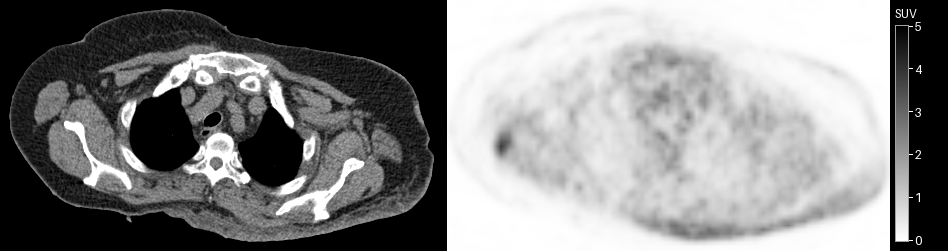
[18F]FDG PET/CT, transverse slice; CT on the left, PET in inverted gray scale on the right.
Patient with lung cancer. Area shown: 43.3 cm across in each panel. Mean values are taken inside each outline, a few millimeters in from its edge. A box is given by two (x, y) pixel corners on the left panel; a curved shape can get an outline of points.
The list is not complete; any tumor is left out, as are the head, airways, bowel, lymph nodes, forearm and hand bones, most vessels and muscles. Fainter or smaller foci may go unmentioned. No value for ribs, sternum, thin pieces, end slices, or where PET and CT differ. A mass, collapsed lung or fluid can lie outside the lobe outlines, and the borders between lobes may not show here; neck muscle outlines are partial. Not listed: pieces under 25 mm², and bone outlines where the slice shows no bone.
Lower neck and top of the chest.
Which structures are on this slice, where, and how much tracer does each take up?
Left upper lobe (240, 110)-(300, 185): SUVmean 0.7. The right upper lobe is at (131, 90)-(197, 169), SUVmean 0.6. Left deep back muscles (215, 180)-(245, 205): SUVmean 0.9. Right deep back muscles, (177, 175)-(207, 197), SUVmean 1.0. Left clavicle, (240, 75)-(260, 91), SUVmean 1.6. The right clavicle is at (195, 69)-(212, 83). Left scapula outline (351, 157) (363, 164) (346, 176) (328, 201) (326, 217) (315, 217) (311, 200) (282, 213) (277, 212) (287, 201) (328, 188) (338, 179) (344, 162): SUVmean 1.2. Right scapula outline (66, 121) (82, 124) (91, 154) (124, 172) (130, 182) (128, 187) (111, 173) (101, 174) (93, 185) (84, 181) (91, 172) (90, 162) (77, 134) (65, 126): SUVmean 1.2. The sternum is at (196, 52)-(260, 74). Vertebrae (parts of two levels): (208, 134)-(233, 145) and (186, 149)-(244, 185). The right ribs are at (154, 66)-(185, 96) and (121, 103)-(134, 126) and (123, 147)-(147, 171) and (194, 147)-(203, 159). The left ribs are at outline (274, 81) (279, 87) (285, 113) (293, 121) (291, 126) (272, 105) (269, 90) and (303, 138)-(314, 160) and (232, 153)-(240, 167) and (243, 172)-(249, 181) and (277, 177)-(304, 194).